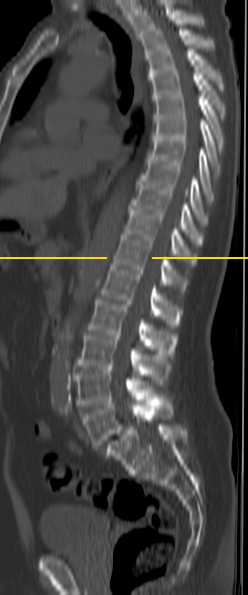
The yellow line on this side view shows where the following axial slice lies.
Level: T12.
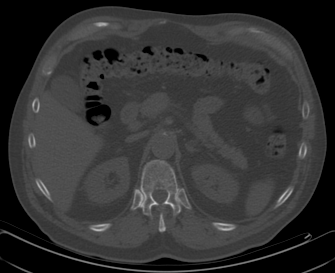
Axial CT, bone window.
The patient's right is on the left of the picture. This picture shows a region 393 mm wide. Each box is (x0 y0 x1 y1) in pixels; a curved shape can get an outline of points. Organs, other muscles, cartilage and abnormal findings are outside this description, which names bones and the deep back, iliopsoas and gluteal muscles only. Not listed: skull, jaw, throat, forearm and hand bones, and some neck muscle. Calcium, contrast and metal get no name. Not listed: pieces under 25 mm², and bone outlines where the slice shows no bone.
Part of T11 at (159 215 165 231). The T12 vertebra is at (140 160 180 215). Left rib 8: (302 102 309 118). The left rib 9 is at (299 143 306 158). The left rib 10 is at (275 187 293 207). Left rib 11: (213 223 235 230). The left rib 12 is at (179 189 191 208). Right rib 8 at (32 98 38 112). Right rib 9: (28 134 34 147). Right rib 10 at (35 179 51 200). Right rib 11: (89 224 110 230). Right rib 12 at (130 189 142 209). The left paraspinal muscles are at (167 215 219 246). Right paraspinal muscles: (104 215 156 244).